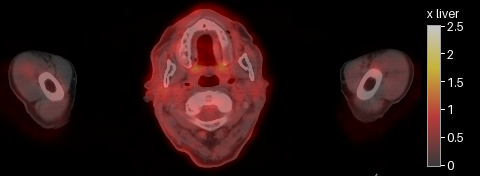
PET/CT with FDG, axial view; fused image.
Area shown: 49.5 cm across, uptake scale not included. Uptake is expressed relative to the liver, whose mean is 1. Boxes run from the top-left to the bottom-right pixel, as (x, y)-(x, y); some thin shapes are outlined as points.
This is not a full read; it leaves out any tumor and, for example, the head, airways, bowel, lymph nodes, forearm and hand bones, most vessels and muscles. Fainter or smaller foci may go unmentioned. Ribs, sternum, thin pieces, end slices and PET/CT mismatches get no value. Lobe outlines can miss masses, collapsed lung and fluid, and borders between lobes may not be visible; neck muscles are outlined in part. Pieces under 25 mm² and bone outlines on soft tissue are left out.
Level of the upper cervical spine.
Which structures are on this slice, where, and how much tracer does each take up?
[{"structure": "left humerus", "location": "(357, 69)-(381, 99)", "uptake": "about 0.3 x liver"}, {"structure": "right humerus", "location": "(39, 72)-(63, 100)", "uptake": "about 0.3 x liver"}, {"structure": "cervical vertebrae (parts of two levels)", "location": "(194, 91)-(225, 105) and (186, 96)-(198, 114) and (219, 96)-(231, 111) and (193, 117)-(225, 130)", "uptake": "about 0.6 x liver"}]